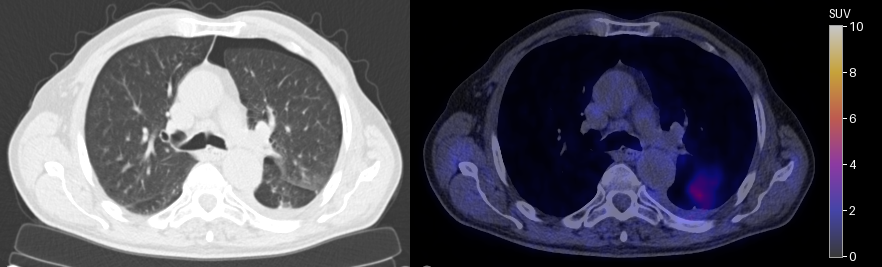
18F-FDG PET/CT, axial slice (lung window); CT on the left, PET fused with CT on the right.
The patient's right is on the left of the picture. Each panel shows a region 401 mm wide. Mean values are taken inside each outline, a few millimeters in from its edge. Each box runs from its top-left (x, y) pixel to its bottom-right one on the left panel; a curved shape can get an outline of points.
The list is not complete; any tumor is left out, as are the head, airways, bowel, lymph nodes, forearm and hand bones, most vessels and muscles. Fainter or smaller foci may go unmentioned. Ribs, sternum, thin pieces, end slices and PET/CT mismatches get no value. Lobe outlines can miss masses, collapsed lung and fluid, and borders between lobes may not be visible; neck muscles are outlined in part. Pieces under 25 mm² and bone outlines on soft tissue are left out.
Chest.
Left lower lobe at (254, 165) to (282, 208) and (299, 186) to (316, 207). The right lower lobe is at outline (192, 157) (197, 162) (183, 180) (182, 193) (175, 201) (152, 214) (127, 210) (126, 206) (157, 194), SUVmean 0.6. Left upper lobe (207, 37) to (342, 193): SUVmean 0.5. The right upper lobe is at (84, 35) to (212, 207), SUVmean 0.3. Aorta (179, 71) to (222, 111) and (223, 148) to (262, 190): SUVmean 1.0. The pulmonary artery is at (221, 111) to (263, 151), SUVmean 1.1. Left deep back muscles, (213, 220) to (249, 241), SUVmean 0.8. The right deep back muscles are at (170, 218) to (203, 241), SUVmean 1.1. Left scapula at outline (377, 162) (379, 166) (375, 175) (370, 180) (361, 181) (357, 185) (348, 197) (344, 208) (328, 218) (319, 221) (318, 219) (321, 216) (335, 213) (340, 209) (343, 205) (346, 194) (355, 187) (361, 172). Right scapula at outline (50, 161) (61, 165) (65, 187) (76, 204) (87, 213) (100, 217) (107, 227) (83, 212) (69, 199) (61, 179) (48, 173) (45, 164). Sternum: (191, 20) to (237, 35). The vertebrae (parts of two levels) are at (187, 165) to (225, 185) and outline (196, 192) (202, 192) (198, 194) (197, 202) (207, 214) (218, 202) (218, 197) (212, 192) (218, 192) (223, 204) (237, 209) (245, 217) (245, 222) (238, 224) (222, 214) (211, 219) (195, 214) (177, 227) (170, 225) (170, 220) (179, 209) (192, 202) and (207, 231) to (212, 241), SUVmean 1.1. The right ribs are at (78, 137) to (92, 185) and outline (184, 187) (190, 192) (187, 203) (175, 212) (165, 227) (153, 225) (150, 218) (171, 206) (182, 195) and (102, 202) to (126, 221). Left ribs at (340, 97) to (349, 150) and (321, 174) to (340, 205) and (224, 188) to (250, 216) and (255, 214) to (297, 231).
A focus of increased uptake lies in the left lung field, in or next to the left lower lobe, at (275, 177) to (300, 209); peak SUV 4.4 in this picture.